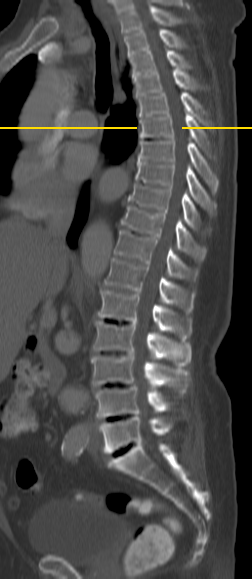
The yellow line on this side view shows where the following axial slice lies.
The slice is at T6.
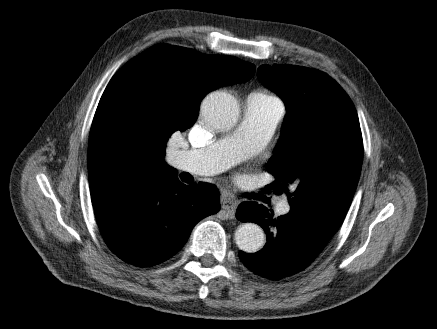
Transverse CT slice, soft-tissue window.
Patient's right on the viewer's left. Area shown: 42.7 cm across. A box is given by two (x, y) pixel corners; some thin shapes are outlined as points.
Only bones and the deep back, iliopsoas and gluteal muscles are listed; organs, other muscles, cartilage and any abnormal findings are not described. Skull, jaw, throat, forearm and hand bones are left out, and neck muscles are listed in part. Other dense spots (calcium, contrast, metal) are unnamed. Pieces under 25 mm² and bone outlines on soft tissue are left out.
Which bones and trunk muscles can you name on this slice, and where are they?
Labeled structures:
- Part of T5: (200, 285)-(207, 297)
- T6 vertebra: (191, 221)-(225, 261) and (185, 262)-(238, 281)
- Sternum: (215, 35)-(265, 57)
- Left scapula: outline (388, 204) (393, 206) (392, 213) (372, 227) (364, 250) (342, 266) (342, 263) (365, 243) (370, 225)
- Right scapula: outline (39, 174) (47, 179) (60, 205) (59, 212) (63, 222) (74, 230) (78, 237) (70, 233) (58, 220) (54, 202) (44, 194) (37, 181)
- Left deep back muscles: (211, 279)-(248, 300)
- Right deep back muscles: (159, 273)-(198, 294)
- Right ribs: outline (115, 67) (99, 96) (90, 126) (82, 138) (83, 124) (92, 96) (106, 73) and (80, 176)-(96, 241) and (171, 253)-(187, 267)
- Left ribs: (359, 110)-(370, 155) and outline (359, 191) (358, 209) (352, 226) (336, 251) (343, 222)